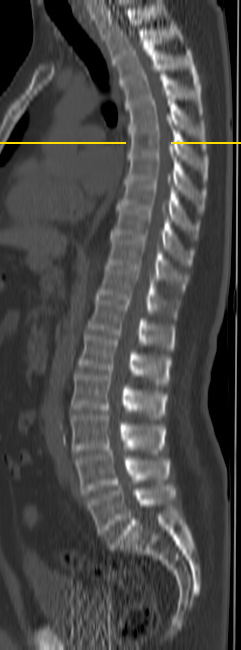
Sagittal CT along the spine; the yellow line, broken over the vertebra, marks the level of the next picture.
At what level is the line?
The line runs through the body of T6.
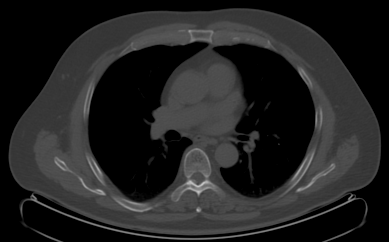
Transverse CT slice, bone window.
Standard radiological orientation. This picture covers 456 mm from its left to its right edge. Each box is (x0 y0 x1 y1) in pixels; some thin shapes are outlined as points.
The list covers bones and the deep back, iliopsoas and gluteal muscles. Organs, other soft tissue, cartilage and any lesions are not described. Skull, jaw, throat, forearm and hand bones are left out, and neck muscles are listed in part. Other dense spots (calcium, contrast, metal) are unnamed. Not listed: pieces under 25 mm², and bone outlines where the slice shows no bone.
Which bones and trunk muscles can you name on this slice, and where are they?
| Structure | Location |
|---|---|
| part of T5 | (196 206 200 211) |
| T6 vertebra | outline 195,148 203,151 208,159 210,173 207,179 223,194 220,196 210,188 199,194 187,189 174,201 171,195 178,187 188,180 199,185 206,178 199,171 193,172 188,178 184,173 184,159 |
| left 3rd rib | (266 41 273 48) |
| left 4th rib | (298 67 311 88) |
| left 5th rib | (315 108 322 129) |
| left 6th rib | outline 313,151 312,158 302,176 287,192 280,196 289,188 290,181 307,155 |
| right 3rd rib | (121 45 133 54) |
| right 4th rib | (83 82 93 118) |
| right 5th rib | outline 87,156 91,157 99,171 107,180 111,189 107,189 97,178 87,160 |
| right 6th rib | outline 171,189 172,192 165,203 143,211 129,209 114,199 120,198 137,204 147,204 165,196 |
| sternum | (188 29 213 41) |
| left scapula | (297 164 334 191) |
| right scapula | outline 56,157 79,176 89,188 101,189 104,194 98,194 89,190 74,174 60,168 55,163 |
| left deep back muscles | (202 192 229 212) |
| right deep back muscles | (170 192 195 211) |